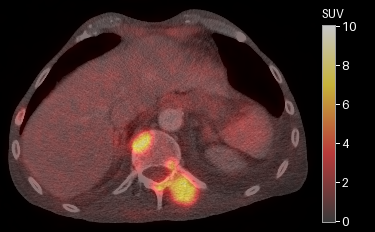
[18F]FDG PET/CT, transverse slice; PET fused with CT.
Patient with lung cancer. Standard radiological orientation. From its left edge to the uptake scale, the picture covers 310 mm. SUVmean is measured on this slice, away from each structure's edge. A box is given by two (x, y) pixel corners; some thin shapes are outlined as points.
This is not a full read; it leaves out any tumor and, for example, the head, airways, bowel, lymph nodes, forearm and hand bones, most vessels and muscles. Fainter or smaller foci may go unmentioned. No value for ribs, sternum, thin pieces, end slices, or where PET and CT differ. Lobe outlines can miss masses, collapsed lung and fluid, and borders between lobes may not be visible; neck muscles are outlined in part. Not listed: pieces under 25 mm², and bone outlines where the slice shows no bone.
Lower chest and upper abdomen.
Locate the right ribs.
At (36, 69)-(49, 87) and (16, 109)-(24, 124) and (13, 140)-(19, 159) and (113, 172)-(134, 193) and (30, 177)-(41, 193) and (63, 205)-(79, 212).
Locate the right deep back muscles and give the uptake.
At (99, 193)-(154, 216); SUVmean 0.7.
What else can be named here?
Right middle lobe: outline (100, 34) (109, 34) (112, 40) (119, 41) (118, 44) (109, 44) (99, 55) (92, 55) (62, 75) (48, 76) (63, 54) (83, 40); SUVmean 0.4
Inferior vena cava: (111, 100)-(136, 125); SUVmean 1.4
Left lower lobe: (228, 59)-(283, 114); SUVmean 0.3
Aorta: (159, 108)-(181, 130); SUVmean 1.2
Left upper lobe: (214, 34)-(258, 65)
Right lower lobe: (29, 77)-(58, 113)
Right adrenal gland: (114, 132)-(116, 145)
Spleen: (222, 109)-(270, 156); SUVmean 1.9
Left deep back muscles: (167, 182)-(229, 216); SUVmean 0.7 away from the focus
Vertebra: (133, 129)-(179, 208); SUVmean 1.9 outside the focus
Left kidney: (208, 148)-(233, 168)
Liver: (23, 37)-(221, 195); SUVmean 1.3
Stomach: (180, 92)-(232, 124); SUVmean 1.4
Left ribs: (232, 32)-(244, 42) and (270, 66)-(281, 82) and (285, 100)-(293, 115) and (291, 129)-(298, 147) and (276, 160)-(287, 178) and (180, 166)-(206, 187) and (245, 186)-(258, 195)
A focus of increased uptake lies in the spine, at (131, 132)-(151, 153); peak SUV 8.2 in this picture. A focus of increased uptake lies at the edge of the left deep back muscles, at (154, 160)-(196, 203); peak SUV 8.0 in this picture.